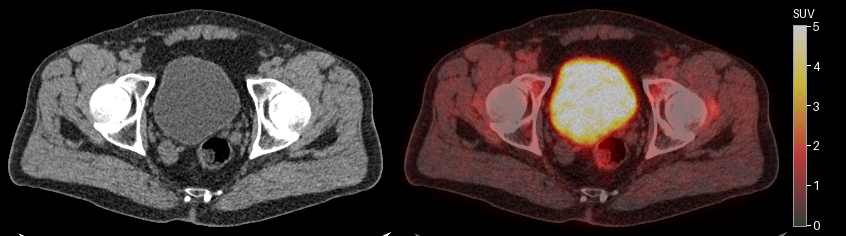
PET/CT with FDG, axial slice; CT on the left, PET fused with CT on the right.
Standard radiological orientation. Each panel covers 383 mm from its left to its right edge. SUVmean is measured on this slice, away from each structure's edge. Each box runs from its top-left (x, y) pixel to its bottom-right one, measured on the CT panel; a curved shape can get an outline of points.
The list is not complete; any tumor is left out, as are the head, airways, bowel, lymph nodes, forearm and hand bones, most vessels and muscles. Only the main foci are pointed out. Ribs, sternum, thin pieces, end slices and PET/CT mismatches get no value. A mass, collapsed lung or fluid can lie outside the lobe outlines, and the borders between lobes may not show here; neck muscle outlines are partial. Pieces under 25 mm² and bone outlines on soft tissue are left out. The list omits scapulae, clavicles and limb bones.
Pelvis.
| Structure | Location | Uptake |
|---|---|---|
| left iliac or femoral artery | (272, 56) to (282, 64) | - |
| right iliac or femoral artery | (120, 50) to (128, 59) | - |
| left iliac or femoral vein | (259, 62) to (271, 73) | - |
| right iliac or femoral vein | (129, 54) to (141, 69) | - |
| left gluteus maximus | (223, 150) to (363, 208) | SUVmean about 0.5 |
| right gluteus maximus | (27, 142) to (172, 208) | SUVmean about 0.5 |
| left gluteus medius | (314, 101) to (359, 158) | SUVmean about 0.7 |
| right gluteus medius | (35, 88) to (72, 145) | SUVmean about 0.6 |
| left gluteus minimus | outline (331, 88) (338, 92) (334, 120) (326, 125) (326, 133) (322, 137) (313, 138) (313, 145) (302, 145) (302, 138) (314, 129) (314, 121) (323, 116) (323, 109) (327, 108) (327, 92) | SUVmean about 0.8 |
| right gluteus minimus | (65, 105) to (93, 137) | - |
| left iliopsoas | (273, 55) to (322, 83) | SUVmean about 0.8 |
| right iliopsoas | (81, 46) to (118, 75) | SUVmean about 0.8 |
| left hip bone | (246, 79) to (298, 158) | SUVmean about 0.9 |
| right hip bone | (97, 74) to (155, 155) | SUVmean about 0.9 |
| sacrum | (185, 188) to (211, 199) | - |
There is also increased uptake at (157, 62) to (238, 138) (peak over SUV 5, where the scale ends).